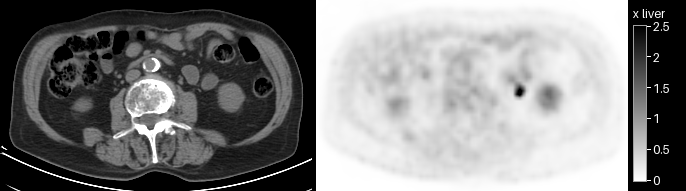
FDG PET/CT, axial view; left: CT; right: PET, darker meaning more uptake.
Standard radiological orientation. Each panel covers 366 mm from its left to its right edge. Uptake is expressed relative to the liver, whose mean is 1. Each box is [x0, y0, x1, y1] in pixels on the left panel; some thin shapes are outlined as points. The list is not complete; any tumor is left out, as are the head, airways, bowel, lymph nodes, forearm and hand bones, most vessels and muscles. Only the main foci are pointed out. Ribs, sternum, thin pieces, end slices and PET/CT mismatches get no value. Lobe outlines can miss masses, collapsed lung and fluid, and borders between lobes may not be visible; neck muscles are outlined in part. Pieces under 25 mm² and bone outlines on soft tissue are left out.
The slice passes through the abdomen.
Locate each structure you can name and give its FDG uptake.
On this slice:
Left kidney: [218, 83, 245, 111]; mean uptake 1.2 times the liver's
Right kidney: [72, 97, 93, 114]
Aorta: [142, 57, 159, 72]
Inferior vena cava: [126, 70, 140, 81]
Left deep back muscles: [159, 132, 208, 166]; mean uptake 0.3 times the liver's
Right deep back muscles: [98, 138, 149, 168]; mean uptake 0.4 times the liver's
Left psoas: [179, 92, 195, 122]; mean uptake 0.3 times the liver's
Right psoas: [110, 94, 125, 128]; mean uptake 0.3 times the liver's
Vertebrae (parts of two levels): [125, 80, 173, 117] and [164, 121, 174, 133] and [171, 122, 189, 129] and outline 133,123 144,126 148,130 152,130 158,123 164,124 163,129 154,136 156,162 153,162 149,138 139,133 136,128 114,138 117,133 129,130; mean uptake 0.7 times the liver's
Further areas of uptake in the abdomen or pelvis: [200, 88, 206, 95]; peak above 2.5 times the liver's mean, the top of the scale.